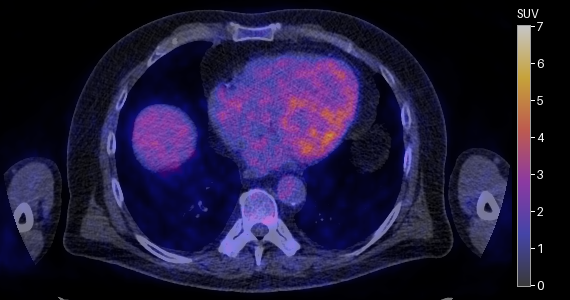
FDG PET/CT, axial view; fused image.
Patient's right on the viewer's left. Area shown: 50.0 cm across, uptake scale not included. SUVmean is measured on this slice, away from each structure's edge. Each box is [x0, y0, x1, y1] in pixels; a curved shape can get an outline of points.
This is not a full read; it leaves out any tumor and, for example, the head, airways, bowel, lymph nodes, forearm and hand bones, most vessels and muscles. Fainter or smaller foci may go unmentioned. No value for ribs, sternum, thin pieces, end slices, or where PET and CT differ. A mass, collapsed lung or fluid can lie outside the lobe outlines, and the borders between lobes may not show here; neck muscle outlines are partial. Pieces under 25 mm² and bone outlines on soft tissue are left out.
Level of the lung bases and upper abdomen.
Liver [134, 106, 194, 168]: SUVmean 2.4. Left lower lobe [295, 132, 402, 248]: SUVmean 0.6, well below the liver. Right lower lobe [117, 104, 240, 251]: SUVmean 0.8, well below the liver. Right middle lobe, [124, 41, 210, 131], SUVmean 0.4, well below the liver. The left upper lobe is at [375, 75, 400, 131]. Myocardium outline 326,60 342,61 356,75 359,83 356,113 344,136 331,150 310,159 301,159 295,152 320,143 345,113 351,96 348,75 339,68 321,71 308,81 299,99 282,115 276,128 272,125 271,114 304,71: SUVmean 2.9, above the liver. Left atrium, [246, 134, 294, 165], SUVmean 1.9, below the liver. Right atrium, [208, 86, 270, 147], SUVmean 2.0, below the liver. Left ventricle [277, 69, 350, 151]: SUVmean 2.8, above the liver. Right ventricle, [235, 52, 325, 114], SUVmean 1.9, below the liver. The aorta is at [277, 175, 307, 205], SUVmean 1.8, below the liver. Left deep back muscles [263, 249, 313, 273]: SUVmean 0.8. Right deep back muscles, [208, 249, 253, 273], SUVmean 0.8. Left humerus [477, 191, 498, 220]: SUVmean 0.5. The right humerus is at [14, 202, 33, 231], SUVmean 0.5. Sternum: [233, 25, 273, 40]. The vertebrae (parts of two levels) are at [228, 189, 294, 256] and [255, 246, 263, 264], SUVmean 1.7. Right ribs: [147, 55, 155, 67] and [117, 91, 126, 110] and [107, 134, 114, 154] and [112, 180, 123, 207] and [217, 219, 241, 252] and outline 137,235 169,254 191,258 191,260 174,262 163,259 147,250. The left ribs are at [381, 68, 394, 85] and [401, 106, 410, 128] and [403, 148, 410, 174] and outline 398,204 396,216 384,233 360,253 341,256 351,254 367,245 and [278, 220, 299, 249].